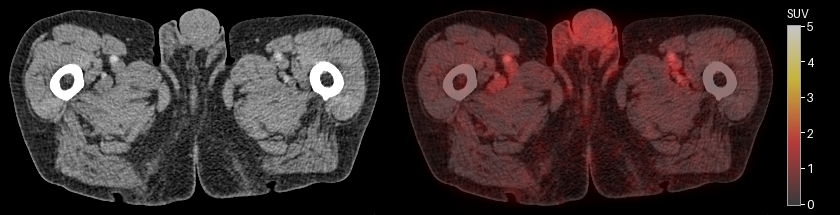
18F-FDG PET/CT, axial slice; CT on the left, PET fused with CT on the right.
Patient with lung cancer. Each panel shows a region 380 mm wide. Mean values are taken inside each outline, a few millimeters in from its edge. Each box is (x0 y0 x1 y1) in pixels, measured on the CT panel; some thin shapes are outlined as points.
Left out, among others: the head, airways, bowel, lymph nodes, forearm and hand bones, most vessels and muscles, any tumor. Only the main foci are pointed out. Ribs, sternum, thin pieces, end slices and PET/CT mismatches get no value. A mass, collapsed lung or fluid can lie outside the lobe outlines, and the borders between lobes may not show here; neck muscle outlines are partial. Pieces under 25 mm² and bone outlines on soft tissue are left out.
Level of the upper thighs, below the pelvic bones.
Outlined structures:
- Left gluteus maximus: (273 127 332 171); SUVmean 0.5
- Right gluteus maximus: (57 126 133 185); SUVmean 0.5
- Left femur: (310 61 343 99); SUVmean 0.4
- Right femur: (50 63 83 100); SUVmean 0.6